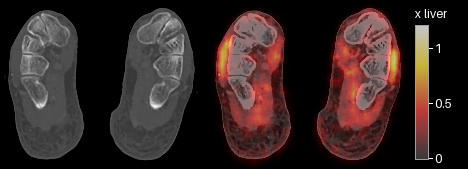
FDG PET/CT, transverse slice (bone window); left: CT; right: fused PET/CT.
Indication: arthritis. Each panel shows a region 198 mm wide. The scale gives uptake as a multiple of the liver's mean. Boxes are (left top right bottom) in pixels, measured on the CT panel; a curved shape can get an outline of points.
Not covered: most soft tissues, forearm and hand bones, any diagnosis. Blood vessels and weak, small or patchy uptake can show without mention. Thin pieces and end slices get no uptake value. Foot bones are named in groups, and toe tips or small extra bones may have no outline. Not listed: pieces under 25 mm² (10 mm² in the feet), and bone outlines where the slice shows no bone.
Ankle or foot level.
| Structure | Location | Uptake |
|---|---|---|
| left tarsal bones | (137 11 184 108) | mean uptake 0.1 times the liver's |
| right tarsal bones | (21 12 69 108) | mean uptake 0.1 times the liver's |